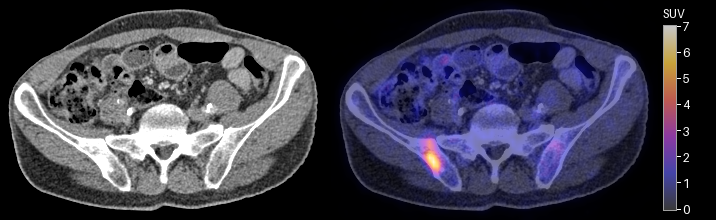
PET/CT with FDG, axial slice; left: CT; right: fused PET/CT.
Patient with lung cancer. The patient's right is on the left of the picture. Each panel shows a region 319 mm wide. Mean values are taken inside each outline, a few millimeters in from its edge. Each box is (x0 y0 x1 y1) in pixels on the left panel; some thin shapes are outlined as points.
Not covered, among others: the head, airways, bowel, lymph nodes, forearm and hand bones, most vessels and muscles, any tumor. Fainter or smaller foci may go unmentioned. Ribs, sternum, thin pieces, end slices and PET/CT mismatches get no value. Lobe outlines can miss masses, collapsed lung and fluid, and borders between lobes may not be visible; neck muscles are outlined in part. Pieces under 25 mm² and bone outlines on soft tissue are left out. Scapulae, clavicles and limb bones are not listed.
Pelvis.
Left iliac artery: (205 103 215 113). The right iliac artery is at (117 98 125 103). Left iliac vein at (188 106 208 122). The right iliac vein is at (122 108 128 120). Left deep back muscles, (169 160 199 191), SUVmean 0.4. Right deep back muscles (133 161 159 193): SUVmean 0.5. Left gluteus maximus, (228 158 272 185), SUVmean 0.5. Right gluteus maximus: (69 174 107 190). The left gluteus medius is at outline 302,84 309,89 310,105 295,133 279,147 256,159 240,160 240,151 254,132 285,108, SUVmean 0.6. Right gluteus medius outline 22,118 90,158 98,166 98,171 76,170 43,154 23,131: SUVmean 0.6. Left iliopsoas, (208 77 278 123), SUVmean 0.7. Right psoas (100 98 122 122): SUVmean 0.7. The right iliacus is at (57 120 105 136). Left hip bone, outline 287,54 300,57 305,65 292,85 288,99 246,137 219,187 207,188 204,182 206,166 213,149 223,138 224,130 248,125 269,109 280,90, SUVmean 1.4. The right hip bone is at outline 23,82 30,83 40,107 55,125 74,136 105,142 106,148 125,168 130,179 128,190 115,187 104,178 90,156 17,109 15,91, SUVmean 1.0 away from the focus. Sacrum, (106 123 223 175), SUVmean 1.2. Vertebra at (149 105 180 113).
There is a focus of increased uptake in the right hip bone (peak SUV 6.6 in this picture), at (94 150 108 170).